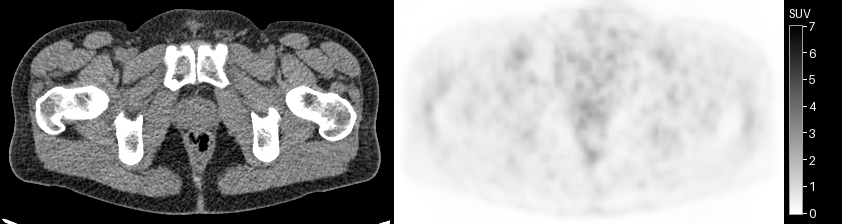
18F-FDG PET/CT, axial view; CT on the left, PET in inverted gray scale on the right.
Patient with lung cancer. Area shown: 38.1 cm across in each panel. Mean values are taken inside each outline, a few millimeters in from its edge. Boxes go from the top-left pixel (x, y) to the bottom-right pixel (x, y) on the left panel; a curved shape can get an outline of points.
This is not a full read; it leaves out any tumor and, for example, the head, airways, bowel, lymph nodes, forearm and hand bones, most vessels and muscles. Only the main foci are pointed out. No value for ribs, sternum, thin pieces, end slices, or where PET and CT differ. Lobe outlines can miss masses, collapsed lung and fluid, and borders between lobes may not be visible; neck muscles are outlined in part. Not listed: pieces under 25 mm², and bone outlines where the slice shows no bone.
The slice passes through the pelvis.
Right femoral artery at (116, 48) to (124, 56). Left gluteus maximus, (221, 143) to (352, 193), mean SUV 0.5. Right gluteus maximus (38, 137) to (177, 195): mean SUV 0.6. The left iliopsoas muscle is at (282, 56) to (315, 82), mean SUV 0.8. Right iliopsoas muscle, (82, 54) to (112, 81), mean SUV 0.7. Left ischium, (252, 113) to (278, 161), mean SUV 1.0. Left pubis (198, 43) to (227, 87): mean SUV 1.5. The right pubis is at (164, 45) to (194, 90), mean SUV 1.3. Right ischium, (116, 116) to (143, 164), mean SUV 1.0. The left femur is at (285, 86) to (355, 140), mean SUV 0.6. The right femur is at (36, 85) to (109, 134), mean SUV 0.7.